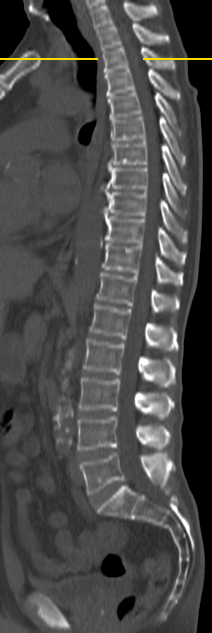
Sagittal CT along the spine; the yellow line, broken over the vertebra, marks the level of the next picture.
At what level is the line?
Level: T3.
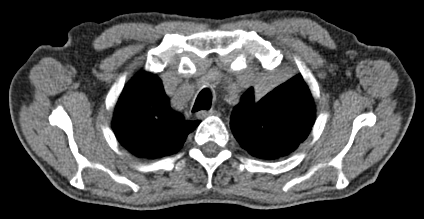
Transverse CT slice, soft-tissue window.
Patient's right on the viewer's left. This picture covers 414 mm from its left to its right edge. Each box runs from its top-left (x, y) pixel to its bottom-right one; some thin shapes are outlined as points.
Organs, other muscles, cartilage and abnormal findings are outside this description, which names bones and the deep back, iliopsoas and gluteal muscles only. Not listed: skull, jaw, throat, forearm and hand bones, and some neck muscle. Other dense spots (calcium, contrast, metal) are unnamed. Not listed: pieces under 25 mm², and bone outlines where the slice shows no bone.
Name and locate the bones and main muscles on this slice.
On this slice:
T3 vertebra: (196, 116) to (227, 145) and outline (192, 149) (198, 149) (208, 159) (218, 156) (222, 151) (227, 151) (230, 156) (223, 159) (211, 171) (209, 181) (208, 170) (189, 153)
Part of T4: (177, 160) to (184, 167)
Left 1st rib: (254, 35) to (281, 68)
Left 2nd rib: (297, 62) to (319, 96)
Left 3rd rib: (313, 116) to (325, 142)
Left 4th rib: (242, 156) to (302, 173)
Right 1st rib: (145, 45) to (165, 72)
Right 2nd rib: (106, 77) to (124, 108)
Right 3rd rib: (103, 129) to (118, 153)
Right 4th rib: (140, 155) to (179, 170)
Sternum: (184, 30) to (242, 57)
Left clavicle: (231, 52) to (245, 69)
Right clavicle: (178, 55) to (195, 73)
Left scapula: outline (368, 112) (375, 116) (374, 123) (357, 131) (342, 160) (342, 173) (347, 180) (345, 186) (337, 187) (338, 175) (334, 171) (337, 168) (331, 166) (318, 168) (305, 182) (301, 180) (284, 188) (289, 181) (309, 170) (314, 161) (323, 157) (328, 159) (327, 163) (331, 161) (346, 144) (354, 119)
Right scapula: outline (57, 107) (61, 107) (70, 118) (79, 151) (90, 162) (105, 164) (114, 175) (131, 182) (135, 189) (114, 178) (106, 180) (101, 168) (91, 169) (89, 166) (81, 171) (82, 188) (71, 183) (77, 163) (66, 133) (49, 121) (49, 115)
Left deep back muscles: (216, 163) to (248, 187)
Right deep back muscles: (172, 162) to (205, 185)